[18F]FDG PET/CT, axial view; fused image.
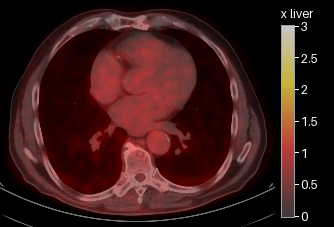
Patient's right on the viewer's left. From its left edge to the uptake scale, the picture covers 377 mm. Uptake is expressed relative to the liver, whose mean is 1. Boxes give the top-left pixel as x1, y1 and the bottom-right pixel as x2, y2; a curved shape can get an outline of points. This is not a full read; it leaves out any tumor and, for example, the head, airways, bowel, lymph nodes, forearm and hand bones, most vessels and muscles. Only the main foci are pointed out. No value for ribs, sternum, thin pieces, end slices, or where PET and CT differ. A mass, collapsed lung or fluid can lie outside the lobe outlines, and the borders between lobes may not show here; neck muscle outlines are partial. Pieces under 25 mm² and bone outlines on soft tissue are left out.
Chest.
[{"structure": "left lower lobe", "location": "x1=156 y1=117 x2=229 y2=185", "uptake": "mean uptake 0.4 times the liver's"}, {"structure": "right lower lobe", "location": "x1=46 y1=114 x2=125 y2=193", "uptake": "mean uptake 0.5 times the liver's"}, {"structure": "right middle lobe", "location": "x1=38 y1=29 x2=118 y2=146", "uptake": "mean uptake 0.3 times the liver's"}, {"structure": "left upper lobe", "location": "x1=167 y1=29 x2=232 y2=128", "uptake": "mean uptake 0.2 times the liver's"}, {"structure": "myocardium", "location": "outline 170,49 188,52 196,68 196,80 191,92 183,102 177,105 172,105 169,100 185,81 184,64 178,58 174,58 157,75 145,71", "uptake": "mean uptake 0.6 times the liver's"}, {"structure": "left atrium", "location": "x1=112 y1=89 x2=168 y2=130", "uptake": "mean uptake 0.8 times the liver's"}, {"structure": "right atrium", "location": "x1=90 y1=53 x2=121 y2=102", "uptake": "mean uptake 0.8 times the liver's"}, {"structure": "left ventricle", "location": "x1=143 y1=59 x2=185 y2=100", "uptake": "mean uptake 0.7 times the liver's"}, {"structure": "right ventricle", "location": "x1=116 y1=34 x2=169 y2=68", "uptake": "mean uptake 0.7 times the liver's"}, {"structure": "aorta", "location": "x1=146 y1=130 x2=169 y2=154 and x1=124 y1=73 x2=139 y2=92", "uptake": "mean uptake 0.9 times the liver's"}, {"structure": "left deep back muscles", "location": "x1=144 y1=189 x2=177 y2=205", "uptake": "mean uptake 0.4 times the liver's"}, {"structure": "right deep back muscles", "location": "x1=107 y1=191 x2=136 y2=207", "uptake": "mean uptake 0.5 times the liver's"}, {"structure": "left scapula", "location": "x1=238 y1=142 x2=250 y2=161"}, {"structure": "right scapula", "location": "x1=25 y1=149 x2=33 y2=159"}, {"structure": "sternum", "location": "x1=116 y1=16 x2=147 y2=29"}, {"structure": "vertebrae (parts of three levels)", "location": "x1=116 y1=148 x2=164 y2=196 and x1=135 y1=187 x2=145 y2=196 and x1=138 y1=198 x2=141 y2=202", "uptake": "mean uptake 0.7 times the liver's"}, {"structure": "right ribs", "location": "x1=50 y1=32 x2=73 y2=56 and x1=32 y1=86 x2=38 y2=109 and x1=34 y1=122 x2=43 y2=144 and x1=44 y1=161 x2=60 y2=186 and outline 122,173 125,174 126,180 115,193 100,199 82,199 84,195 94,195 110,189 120,180"}, {"structure": "left ribs", "location": "x1=204 y1=38 x2=227 y2=66 and x1=230 y1=82 x2=237 y2=100 and x1=231 y1=114 x2=237 y2=136 and outline 229,153 231,154 231,159 228,167 221,177 214,182 218,177 218,171 and outline 155,168 170,183 183,187 193,187 195,190 192,192 179,192 168,189 157,178 154,178"}]